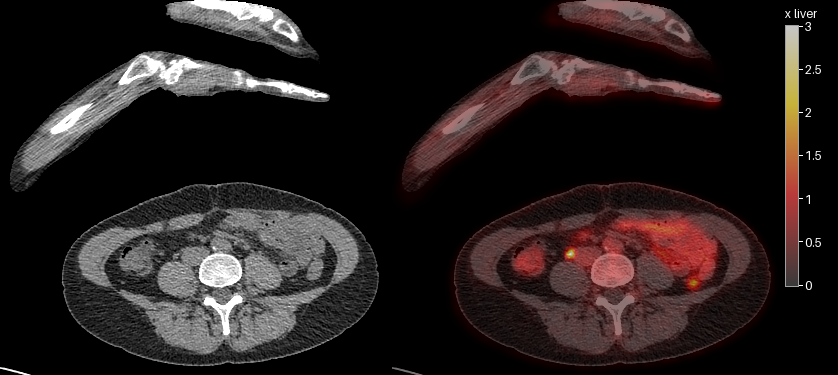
FDG PET/CT, axial slice; CT on the left, PET fused with CT on the right.
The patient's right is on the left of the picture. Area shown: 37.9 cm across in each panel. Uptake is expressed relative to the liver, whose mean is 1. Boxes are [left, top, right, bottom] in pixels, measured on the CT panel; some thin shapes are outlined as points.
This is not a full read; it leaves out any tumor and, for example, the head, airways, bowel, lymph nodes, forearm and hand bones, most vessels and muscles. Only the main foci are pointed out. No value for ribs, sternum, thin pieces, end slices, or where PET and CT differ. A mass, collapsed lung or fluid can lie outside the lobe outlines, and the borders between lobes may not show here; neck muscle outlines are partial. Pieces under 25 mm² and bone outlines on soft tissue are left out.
Abdomen.
Anatomy and uptake:
Aorta: [216, 239, 226, 249]
Left common iliac artery: [225, 241, 230, 250]
Right common iliac artery: [212, 241, 217, 247]
Inferior vena cava: [189, 248, 206, 259]
Left deep back muscles: [232, 301, 291, 348]; mean uptake 0.2 times the liver's
Right deep back muscles: [152, 308, 219, 350]; mean uptake 0.2 times the liver's
Left psoas: [245, 254, 279, 288]; mean uptake 0.2 times the liver's
Right psoas: [158, 258, 193, 294]; mean uptake 0.2 times the liver's
Vertebra: [198, 254, 241, 287] and outline 235,295 241,297 241,302 235,303 228,312 228,333 225,334 222,317 211,305 206,305 205,300 211,298 215,303 224,306; mean uptake 0.7 times the liver's
There is increased uptake outside the named organs at [176, 250, 181, 256] (peak above 3 times the liver's mean, the top of the scale).